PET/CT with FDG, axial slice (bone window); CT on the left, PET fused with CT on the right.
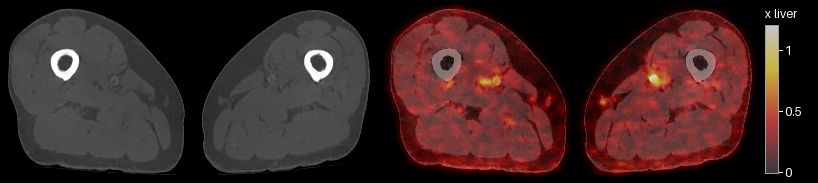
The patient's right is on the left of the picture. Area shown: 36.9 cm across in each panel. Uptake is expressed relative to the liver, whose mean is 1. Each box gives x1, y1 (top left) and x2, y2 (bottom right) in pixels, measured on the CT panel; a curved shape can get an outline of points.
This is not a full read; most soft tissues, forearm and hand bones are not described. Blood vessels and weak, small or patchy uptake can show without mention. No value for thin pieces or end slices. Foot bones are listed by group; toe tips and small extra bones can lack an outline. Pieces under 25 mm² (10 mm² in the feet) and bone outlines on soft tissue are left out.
Thighs.
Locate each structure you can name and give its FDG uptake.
[{"structure": "left femur", "location": "x1=304 y1=48 x2=334 y2=81", "uptake": "mean uptake 0.1 times the liver's"}, {"structure": "right femur", "location": "x1=49 y1=46 x2=79 y2=81", "uptake": "mean uptake 0.1 times the liver's"}]